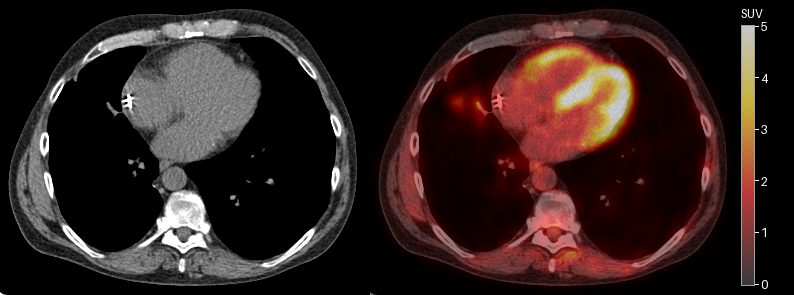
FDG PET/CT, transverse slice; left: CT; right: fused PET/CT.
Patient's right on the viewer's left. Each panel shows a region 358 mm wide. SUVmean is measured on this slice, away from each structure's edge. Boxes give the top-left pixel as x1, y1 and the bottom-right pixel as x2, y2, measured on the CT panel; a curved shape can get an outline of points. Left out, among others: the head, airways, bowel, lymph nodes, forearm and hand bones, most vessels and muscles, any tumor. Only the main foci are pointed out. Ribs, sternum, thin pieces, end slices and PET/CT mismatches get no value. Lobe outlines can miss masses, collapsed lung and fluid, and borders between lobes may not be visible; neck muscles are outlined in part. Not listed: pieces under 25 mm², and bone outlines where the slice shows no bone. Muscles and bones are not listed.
Thoracic level.
The lower lobe of the left lung is at x1=187 y1=108 x2=334 y2=259, mean SUV 0.3. The lower lobe of the right lung is at x1=52 y1=138 x2=162 y2=250, mean SUV 0.3. Middle lobe of the right lung, x1=49 y1=46 x2=145 y2=179, mean SUV 0.4. The upper lobe of the left lung is at x1=238 y1=38 x2=323 y2=142, mean SUV 0.3. Upper lobe of the right lung at x1=64 y1=175 x2=77 y2=194. Heart muscle, outline 235,65 254,66 262,72 266,85 265,100 248,130 223,142 219,137 234,126 252,104 255,94 253,81 246,74 236,74 211,96 183,100 210,77, mean SUV 4.8. Left atrium, x1=153 y1=117 x2=218 y2=159, mean SUV 1.6. The right atrium is at x1=121 y1=74 x2=175 y2=130, mean SUV 1.6. The left ventricle is at x1=183 y1=75 x2=254 y2=136, mean SUV 2.8. Right ventricle x1=155 y1=43 x2=237 y2=102: mean SUV 2.3. Aorta, x1=163 y1=166 x2=188 y2=190, mean SUV 1.2.